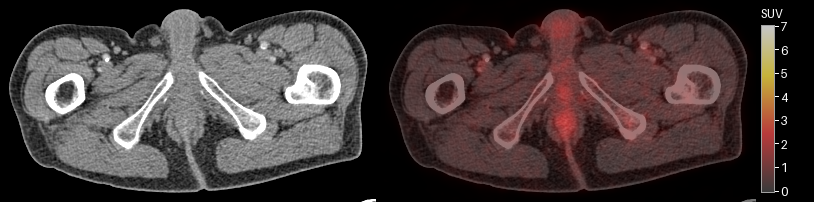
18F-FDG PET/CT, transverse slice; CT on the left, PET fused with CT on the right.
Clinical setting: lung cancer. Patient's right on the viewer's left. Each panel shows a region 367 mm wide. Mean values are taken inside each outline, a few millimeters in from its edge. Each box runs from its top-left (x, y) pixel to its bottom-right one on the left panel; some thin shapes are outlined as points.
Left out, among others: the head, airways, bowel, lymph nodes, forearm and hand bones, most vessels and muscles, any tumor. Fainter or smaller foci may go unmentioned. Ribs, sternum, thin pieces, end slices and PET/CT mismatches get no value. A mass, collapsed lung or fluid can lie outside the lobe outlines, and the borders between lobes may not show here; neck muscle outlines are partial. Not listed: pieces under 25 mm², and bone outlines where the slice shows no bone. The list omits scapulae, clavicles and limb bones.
Pelvis.
On this slice:
- Left gluteus maximus: (218, 116) to (339, 172); SUVmean 0.5
- Right gluteus maximus: (47, 125) to (165, 176); SUVmean 0.5
- Left hip bone: outline (199, 72) (214, 79) (238, 104) (264, 116) (266, 127) (257, 137) (244, 137) (233, 116) (202, 86); SUVmean 1.0
- Right hip bone: outline (168, 73) (172, 76) (171, 84) (141, 122) (137, 141) (128, 149) (121, 146) (113, 138) (113, 128) (134, 115); SUVmean 0.9